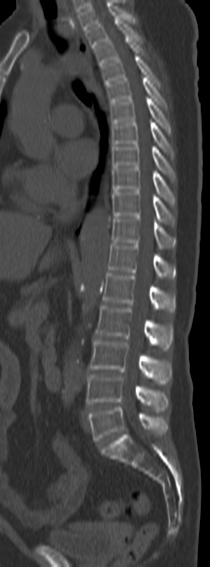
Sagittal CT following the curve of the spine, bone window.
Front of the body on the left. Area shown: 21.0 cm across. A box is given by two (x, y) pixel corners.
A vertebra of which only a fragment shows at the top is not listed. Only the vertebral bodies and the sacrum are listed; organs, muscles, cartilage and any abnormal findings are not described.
The vertebral bodies shown are:
- C7: (74, 0)-(85, 8) (only partly shown)
- T1: (79, 11)-(96, 27)
- T2: (86, 27)-(106, 44)
- T3: (95, 45)-(115, 62)
- T4: (101, 63)-(122, 81)
- T5: (107, 81)-(130, 101)
- T6: (110, 102)-(133, 122)
- T7: (111, 123)-(137, 143)
- T8: (111, 147)-(138, 164)
- T9: (113, 169)-(139, 188)
- T10: (113, 192)-(139, 215)
- T11: (111, 219)-(139, 242)
- T12: (108, 246)-(138, 269)
- L1: (104, 274)-(133, 302)
- L2: (98, 307)-(130, 335)
- L3: (91, 342)-(127, 368)
- L4: (88, 375)-(121, 401)
- L5: (91, 408)-(123, 437)
- Sacrum and coccyx: (101, 432)-(182, 536)